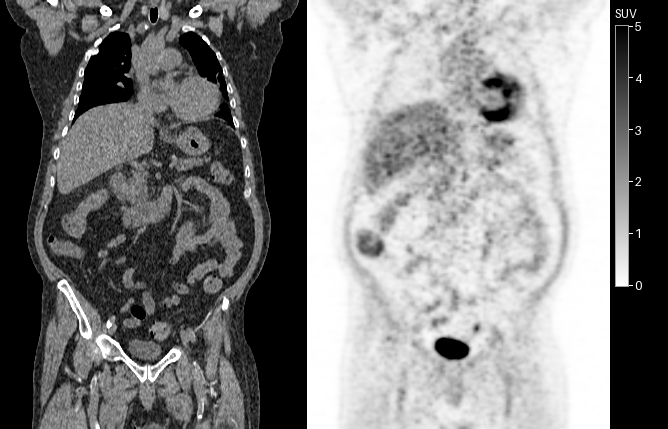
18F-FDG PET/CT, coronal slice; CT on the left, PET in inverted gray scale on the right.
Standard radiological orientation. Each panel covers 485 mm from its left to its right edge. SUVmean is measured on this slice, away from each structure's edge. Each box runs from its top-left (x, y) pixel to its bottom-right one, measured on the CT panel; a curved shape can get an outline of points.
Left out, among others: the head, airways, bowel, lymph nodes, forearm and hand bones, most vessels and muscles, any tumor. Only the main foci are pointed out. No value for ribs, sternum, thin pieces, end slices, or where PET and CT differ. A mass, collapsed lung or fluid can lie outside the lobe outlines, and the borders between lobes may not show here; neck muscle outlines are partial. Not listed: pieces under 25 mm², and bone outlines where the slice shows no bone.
The plane lies in the middle of the trunk.
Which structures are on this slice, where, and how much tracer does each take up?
Urinary bladder, (129, 339) to (161, 359), peak above SUV 5, the top of the scale. Liver, (57, 103) to (154, 192), SUVmean 2.4. Left lower lobe at (215, 105) to (232, 126). The right lower lobe is at outline (91, 86) (129, 96) (122, 102) (108, 102) (107, 104) (91, 106) (79, 113) (73, 121) (79, 106) (82, 88) (90, 88), SUVmean 0.6. Right middle lobe, (82, 77) to (132, 95), SUVmean 0.8. Left upper lobe, outline (187, 32) (193, 32) (203, 39) (210, 50) (214, 52) (215, 59) (221, 69) (227, 98) (222, 95) (217, 81) (207, 80) (207, 76) (199, 74) (189, 52) (179, 42) (179, 37), SUVmean 0.7. Right upper lobe (84, 32) to (130, 80): SUVmean 0.6. The pancreas is at (124, 170) to (147, 203) and (175, 159) to (208, 171), SUVmean 2.0. Stomach, (163, 127) to (209, 156), SUVmean 2.1. Left thyroid lobe (159, 0) to (167, 20): SUVmean 1.7. Right thyroid lobe: (141, 6) to (147, 14). Myocardium outline (189, 75) (198, 75) (212, 82) (218, 92) (217, 108) (203, 119) (197, 119) (196, 121) (184, 121) (171, 113) (172, 107) (182, 114) (197, 114) (204, 111) (210, 104) (212, 94) (206, 85) (200, 81) (181, 83): SUVmean 4.2. Left atrium: (164, 90) to (175, 102). The right atrium is at (138, 86) to (162, 110), SUVmean 1.6. Left ventricle, (171, 82) to (211, 113), SUVmean 3.2. The aorta is at (142, 39) to (163, 74) and (163, 79) to (170, 87), SUVmean 1.8. Left external iliac or femoral artery: (187, 328) to (194, 340). Right external iliac artery: (107, 315) to (114, 325). The left external iliac or femoral vein is at (180, 330) to (188, 346). Right external iliac vein at (109, 322) to (116, 334). The inferior vena cava is at (134, 103) to (153, 121), SUVmean 1.4. The portal and splenic vein is at (131, 161) to (141, 169) and (169, 161) to (175, 168). Pulmonary artery, (159, 51) to (179, 68), SUVmean 1.8. Right gluteus medius at (57, 303) to (61, 312). Right gluteus minimus (62, 294) to (74, 332): SUVmean 0.9. The left iliopsoas is at (204, 307) to (222, 370), SUVmean 0.9. The right iliopsoas is at outline (75, 290) (97, 309) (104, 322) (104, 332) (94, 334) (88, 318) (77, 301) and (74, 354) to (90, 377), SUVmean 0.9. Left pubic bone, outline (171, 348) (179, 348) (181, 350) (180, 357) (175, 361) (168, 362) (159, 371) (158, 376) (153, 381) (150, 381) (148, 379) (149, 365) (158, 363), SUVmean 1.5. The left ilium is at (222, 296) to (228, 310). Right acetabulum and pubic bone, outline (100, 333) (109, 335) (114, 339) (132, 362) (140, 367) (145, 367) (146, 376) (143, 381) (140, 381) (121, 359) (113, 361) (103, 357) (102, 352) (96, 347) (98, 345) (94, 342) (94, 337) (97, 337), SUVmean 1.3. Right ilium, outline (61, 279) (65, 279) (71, 288) (90, 326) (90, 336) (92, 338) (85, 338) (79, 331) (79, 318) (68, 298) (57, 286) (58, 281), SUVmean 1.4. The left clavicle is at (189, 6) to (201, 16), SUVmean 1.2. The right clavicle is at (100, 6) to (110, 16), SUVmean 0.7. Right femur: (92, 347) to (98, 355). The right humerus is at (47, 0) to (56, 5). Right ribs: (109, 24) to (119, 31) and (94, 37) to (100, 46) and (85, 52) to (89, 59) and (79, 67) to (82, 76) and (77, 82) to (80, 89) and (74, 96) to (78, 104) and (69, 111) to (73, 119) and (63, 127) to (66, 136) and (54, 148) to (58, 158) and (51, 176) to (53, 184). The left ribs are at (183, 26) to (194, 31) and (202, 36) to (208, 44) and (216, 52) to (220, 59) and (223, 67) to (227, 76) and (227, 84) to (231, 93) and (230, 99) to (234, 108) and (232, 116) to (237, 126) and (241, 139) to (245, 147) and (246, 167) to (248, 175) and (244, 187) to (249, 196).